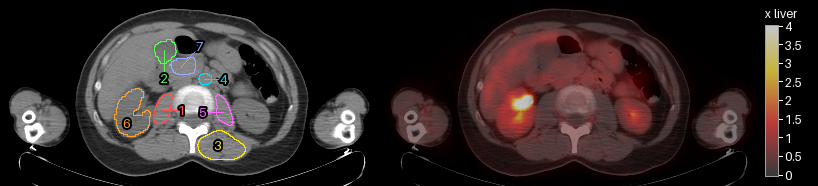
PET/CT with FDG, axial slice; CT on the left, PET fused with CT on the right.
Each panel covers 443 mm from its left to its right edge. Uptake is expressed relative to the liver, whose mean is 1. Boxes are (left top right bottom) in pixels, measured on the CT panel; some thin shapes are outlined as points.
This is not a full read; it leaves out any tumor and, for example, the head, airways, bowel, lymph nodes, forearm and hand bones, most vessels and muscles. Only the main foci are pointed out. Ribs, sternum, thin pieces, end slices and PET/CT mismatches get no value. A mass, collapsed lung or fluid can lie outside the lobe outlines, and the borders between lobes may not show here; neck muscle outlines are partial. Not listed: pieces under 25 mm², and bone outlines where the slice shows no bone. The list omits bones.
The slice passes through the abdomen.
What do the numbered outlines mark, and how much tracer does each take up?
1: right psoas muscle, about 0.2 x liver
2: gallbladder, about 0.4 x liver
3: left paraspinal muscles, about 0.3 x liver
4: aorta
5: left psoas muscle, about 0.2 x liver
6: right kidney, about 1.5 x liver
7: pancreas, about 0.6 x liver
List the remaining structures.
Left kidney: (232 98 270 133); about 0.9 x liver
Liver: outline 171,29 185,29 193,36 177,34 155,43 153,52 156,65 152,74 128,87 117,99 113,118 104,119 98,109 98,94 110,60 128,39; here 0.8 times the whole liver's mean
Stomach with its contents: (208 43 240 70); about 0.8 x liver
IVC: (172 78 189 86)
Right paraspinal muscles: (137 131 188 159); about 0.3 x liver
On PET there is increased uptake at (129 94 151 121), in or next to the right kidney (peak above the display maximum of 4 x liver).